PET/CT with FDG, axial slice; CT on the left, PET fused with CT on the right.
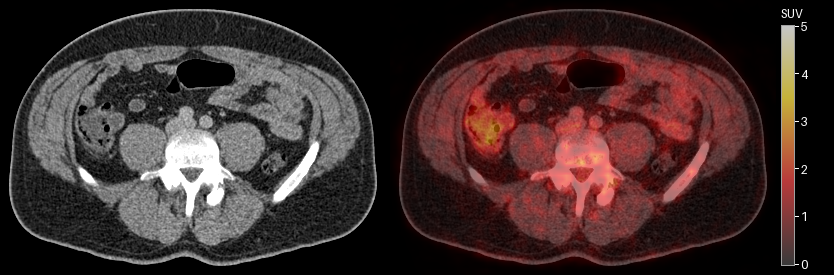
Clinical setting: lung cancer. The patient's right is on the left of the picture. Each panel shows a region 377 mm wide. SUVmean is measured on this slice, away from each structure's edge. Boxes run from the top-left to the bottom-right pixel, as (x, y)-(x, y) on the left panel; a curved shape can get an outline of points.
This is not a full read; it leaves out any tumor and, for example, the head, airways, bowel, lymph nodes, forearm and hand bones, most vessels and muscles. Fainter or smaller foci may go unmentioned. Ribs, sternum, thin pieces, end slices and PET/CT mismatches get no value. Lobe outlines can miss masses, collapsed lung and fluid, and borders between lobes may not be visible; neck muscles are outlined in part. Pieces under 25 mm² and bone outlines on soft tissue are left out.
Level of the iliac crests.
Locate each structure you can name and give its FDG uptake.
The left common iliac artery is at (199, 115)-(212, 127). Right common iliac artery: (179, 106)-(193, 119). Left common iliac vein: (184, 120)-(195, 127). Right common iliac vein at (167, 117)-(183, 131). The left deep back muscles are at (196, 189)-(261, 242), SUVmean 0.8. Right deep back muscles, (121, 186)-(184, 239), SUVmean 0.8. Left psoas, (217, 123)-(260, 170), SUVmean 1.1. Right psoas, (121, 125)-(164, 168), SUVmean 1.0. The left ilium is at outline (313, 142) (318, 142) (318, 150) (312, 164) (298, 184) (283, 199) (274, 202) (274, 192) (298, 168), SUVmean 1.3. Right ilium at (77, 166)-(98, 185). Vertebra outline (204, 137) (215, 142) (218, 162) (233, 179) (224, 177) (216, 183) (220, 201) (215, 204) (210, 204) (207, 198) (214, 183) (204, 179) (193, 195) (192, 210) (187, 214) (187, 191) (180, 179) (174, 179) (168, 188) (160, 176) (142, 179) (142, 175) (165, 167) (165, 151) (170, 143) (176, 140) (179, 143) (196, 142): SUVmean 1.8.